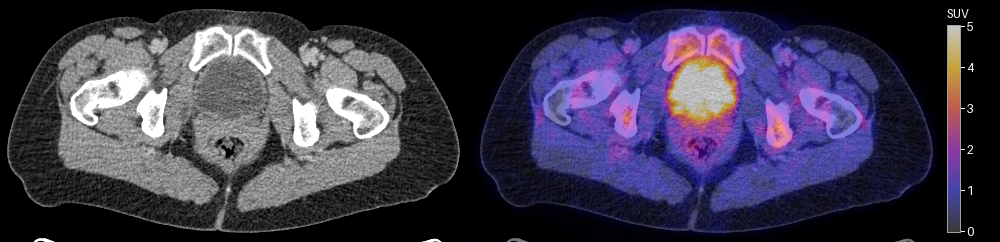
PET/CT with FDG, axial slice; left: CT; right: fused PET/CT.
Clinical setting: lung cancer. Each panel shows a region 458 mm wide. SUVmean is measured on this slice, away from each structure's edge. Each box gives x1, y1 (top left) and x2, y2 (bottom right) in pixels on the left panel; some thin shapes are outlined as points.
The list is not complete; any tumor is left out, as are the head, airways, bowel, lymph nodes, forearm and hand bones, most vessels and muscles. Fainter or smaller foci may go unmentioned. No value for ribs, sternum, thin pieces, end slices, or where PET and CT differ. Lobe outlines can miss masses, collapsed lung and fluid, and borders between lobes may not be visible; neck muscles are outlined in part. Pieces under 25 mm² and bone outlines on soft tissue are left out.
Pelvic level.
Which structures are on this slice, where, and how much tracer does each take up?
Urinary bladder x1=193 y1=57 x2=265 y2=115: peak above SUV 5, the top of the scale. Right femoral artery: x1=151 y1=39 x2=158 y2=47. The right femoral vein is at x1=158 y1=43 x2=163 y2=48. The left gluteus maximus is at x1=242 y1=136 x2=395 y2=209, SUVmean 0.9. The right gluteus maximus is at x1=62 y1=123 x2=211 y2=201, SUVmean 0.9. The left iliopsoas is at x1=321 y1=57 x2=355 y2=85, SUVmean 1.1. The right iliopsoas is at x1=118 y1=42 x2=147 y2=64, SUVmean 1.2. Left pubic bone, x1=235 y1=29 x2=271 y2=75, SUVmean 2.4. Left ischium, x1=293 y1=99 x2=318 y2=145, SUVmean 2.5. Right pubic bone x1=188 y1=26 x2=231 y2=70: SUVmean 2.5. Right ischium x1=138 y1=89 x2=166 y2=138: SUVmean 2.0. Left femur, x1=326 y1=87 x2=388 y2=138, SUVmean 1.2. Right femur x1=70 y1=68 x2=147 y2=124: SUVmean 1.2.